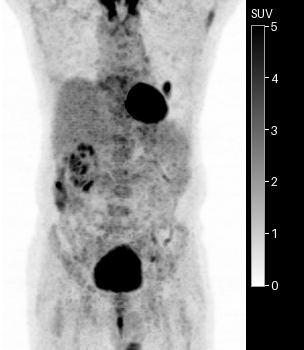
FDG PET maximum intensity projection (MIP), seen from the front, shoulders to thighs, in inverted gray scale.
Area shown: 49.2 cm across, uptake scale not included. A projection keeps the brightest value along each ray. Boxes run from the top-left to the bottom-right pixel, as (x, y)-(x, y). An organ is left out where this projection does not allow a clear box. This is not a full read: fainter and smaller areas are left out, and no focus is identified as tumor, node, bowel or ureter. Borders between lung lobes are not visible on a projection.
Heart, (94, 68)-(169, 124), peak above SUV 5, the top of the scale. The liver is at (52, 78)-(141, 164), projected value about SUV 2.5. The spleen is at (134, 116)-(188, 159), projected value about SUV 2.3. The right kidney is at (58, 136)-(100, 198), peak above SUV 5, the top of the scale. Urinary bladder (90, 244)-(143, 296): peak above SUV 5, the top of the scale.
Increased uptake at the levels from the lower neck down to the chest covers (97, 0)-(139, 38) (peak above SUV 5, the top of the scale). Focal uptake in the left lung field, in or next to the left lower lobe, at (161, 80)-(171, 95): peak above SUV 5, the top of the scale. Focal uptake in the left arm or shoulder, at (207, 11)-(213, 24): peak SUV 3.5 in this picture.
Further areas of uptake project over the abdomen or pelvis at (116, 317)-(122, 329) and (68, 157)-(79, 165); highest among them: peak above SUV 5, the top of the scale.